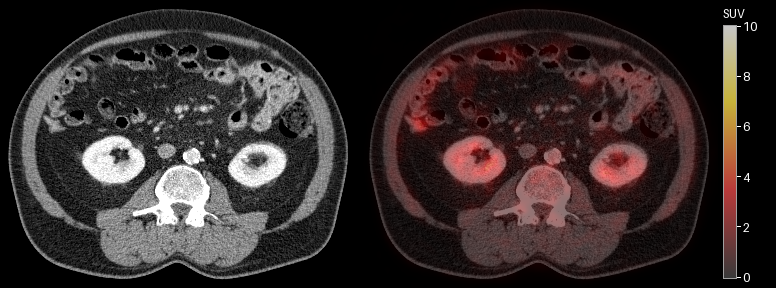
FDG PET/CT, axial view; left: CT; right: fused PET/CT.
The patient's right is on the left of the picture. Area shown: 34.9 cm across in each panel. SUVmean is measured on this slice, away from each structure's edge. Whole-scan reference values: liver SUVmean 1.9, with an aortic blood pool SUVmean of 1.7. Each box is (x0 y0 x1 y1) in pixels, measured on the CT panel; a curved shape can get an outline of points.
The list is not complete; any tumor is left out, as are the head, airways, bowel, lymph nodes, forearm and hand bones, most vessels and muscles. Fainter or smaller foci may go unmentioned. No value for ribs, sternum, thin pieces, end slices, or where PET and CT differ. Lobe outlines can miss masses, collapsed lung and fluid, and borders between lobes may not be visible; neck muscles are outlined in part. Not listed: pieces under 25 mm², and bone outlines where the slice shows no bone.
The slice passes through the abdomen.
Left kidney (228 142 286 186): SUVmean 2.5, above the liver. Right kidney, (82 136 144 183), SUVmean 2.6, above the liver. Aorta: (184 148 199 163). The inferior vena cava is at (157 144 175 158). Left deep back muscles (185 222 253 261): SUVmean 0.6. Right deep back muscles, (105 219 175 261), SUVmean 0.6. Left psoas (208 177 230 212): SUVmean 1.1. The right psoas is at (131 177 153 207), SUVmean 0.9. Vertebrae (parts of two levels) (133 165 209 226) and (165 214 176 224) and (185 216 195 224): SUVmean 1.6.
On PET there is increased uptake at (125 163 130 169), in or next to the right kidney (peak SUV 4.3 in this picture).